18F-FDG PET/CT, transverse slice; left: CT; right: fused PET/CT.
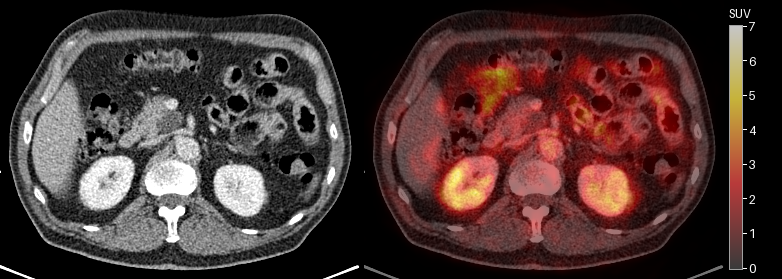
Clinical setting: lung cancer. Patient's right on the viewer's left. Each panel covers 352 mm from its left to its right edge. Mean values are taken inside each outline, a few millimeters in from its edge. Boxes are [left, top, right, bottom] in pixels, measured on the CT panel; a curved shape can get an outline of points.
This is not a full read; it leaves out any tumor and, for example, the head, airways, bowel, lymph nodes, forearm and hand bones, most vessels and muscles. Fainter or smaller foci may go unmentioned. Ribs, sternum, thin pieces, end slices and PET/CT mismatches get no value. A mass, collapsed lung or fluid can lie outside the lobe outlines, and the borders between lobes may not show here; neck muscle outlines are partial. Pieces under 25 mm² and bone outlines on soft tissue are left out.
The slice passes through the abdomen.
Left kidney [214, 165, 266, 216]: SUVmean 3.3. Right kidney, [78, 155, 134, 208], SUVmean 3.5. Liver at [32, 82, 83, 193]. Pancreas, [134, 97, 173, 136], SUVmean 1.9. Spleen: [307, 179, 316, 191]. Aorta, [175, 137, 199, 159], SUVmean 2.8. Inferior vena cava at [144, 135, 160, 144]. The left deep back muscles are at [180, 214, 245, 251], SUVmean 0.9. Right deep back muscles [101, 216, 165, 248]: SUVmean 0.8. Right psoas: [140, 186, 143, 199]. Vertebra at [146, 165, 197, 195] and [158, 206, 183, 241]. The right ribs are at [24, 122, 31, 142] and [35, 188, 43, 202] and [83, 226, 97, 230]. Left ribs at [331, 123, 336, 136] and [327, 168, 334, 182] and [291, 214, 302, 224] and [243, 229, 257, 233].
Increased uptake in or close to the left kidney lies at [241, 195, 254, 209] and [255, 191, 261, 198]; highest among them: peak SUV 4.5 in this picture. Increased uptake in or close to the right kidney lies at [84, 168, 116, 207]; peak SUV 5.6 in this picture.
There is increased uptake outside the named organs at [122, 69, 142, 84] (peak SUV 5.5 in this picture).